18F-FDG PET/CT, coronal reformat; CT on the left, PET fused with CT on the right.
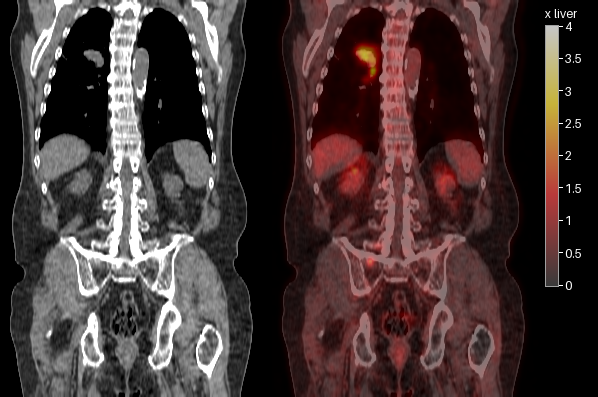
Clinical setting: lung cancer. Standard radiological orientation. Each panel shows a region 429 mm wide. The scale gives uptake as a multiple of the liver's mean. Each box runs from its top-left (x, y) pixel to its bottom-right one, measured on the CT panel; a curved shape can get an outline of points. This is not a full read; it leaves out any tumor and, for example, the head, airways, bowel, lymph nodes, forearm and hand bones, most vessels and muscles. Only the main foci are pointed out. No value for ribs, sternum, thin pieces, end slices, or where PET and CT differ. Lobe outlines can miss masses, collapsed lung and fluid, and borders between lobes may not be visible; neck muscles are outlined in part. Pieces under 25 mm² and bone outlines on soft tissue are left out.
The plane lies in the back part of the trunk.
Structures:
Left kidney: (163, 175) to (184, 199); mean uptake 1.2 times the liver's
Right kidney: (70, 169) to (91, 193)
Liver: (41, 134) to (89, 180); mean uptake on this slice 0.9 times the whole liver's mean
Left lower lobe: (143, 47) to (211, 158) and (138, 41) to (145, 46); mean uptake 0.3 times the liver's
Right lower lobe: (40, 59) to (109, 152); mean uptake 0.4 times the liver's
Left upper lobe: (138, 9) to (197, 90); mean uptake 0.2 times the liver's
Right upper lobe: (56, 6) to (111, 71); mean uptake 0.3 times the liver's
Spleen: (173, 141) to (209, 187); mean uptake 0.8 times the liver's
Aorta: (133, 47) to (148, 99); mean uptake 0.8 times the liver's
Left deep back muscles: (141, 0) to (144, 2)
Right deep back muscles: (110, 0) to (120, 2)
Right gluteus maximus: (34, 294) to (52, 371) and (51, 378) to (61, 396); mean uptake 0.5 times the liver's
Left gluteus medius: (177, 244) to (224, 324); mean uptake 0.4 times the liver's
Right gluteus medius: (44, 244) to (76, 299); mean uptake 0.3 times the liver's
Left gluteus minimus: (182, 306) to (194, 321)
Left psoas: (146, 175) to (155, 218)
Right psoas: (101, 172) to (107, 199)
Left hip bone: outline (175, 234) (189, 234) (189, 237) (192, 238) (190, 243) (179, 247) (173, 259) (174, 290) (171, 302) (178, 309) (181, 321) (172, 334) (169, 362) (163, 368) (152, 368) (149, 365) (149, 356) (150, 353) (154, 352) (157, 343) (157, 325) (163, 306) (168, 302) (167, 296) (164, 296) (163, 293) (157, 293) (155, 290) (155, 281) (162, 262) (160, 250) (164, 250) (165, 247) (169, 247) (173, 243); mean uptake 0.3 times the liver's
Right ilium: (60, 238) to (94, 296); mean uptake 0.5 times the liver's
Right hip bone: (81, 313) to (103, 368); mean uptake 0.3 times the liver's
Sacrum: (88, 250) to (160, 290) and (110, 250) to (114, 252); mean uptake 0.6 times the liver's
Left femur: (196, 325) to (222, 377); mean uptake 0.2 times the liver's
Right femur: (48, 331) to (50, 337)
Left scapula: outline (192, 0) (205, 0) (208, 24) (214, 25) (216, 31) (217, 52) (215, 62) (206, 40) (205, 25) (201, 13) (198, 12) (195, 5) (192, 5) and (219, 69) to (221, 80); mean uptake 0.4 times the liver's
Right scapula: outline (54, 0) (71, 0) (71, 2) (67, 2) (66, 5) (62, 5) (59, 9) (49, 43) (44, 52) (41, 53) (33, 77) (31, 74) (31, 56) (42, 31) (45, 28) (50, 28) (53, 24) (56, 15); mean uptake 0.5 times the liver's
Vertebrae (parts of 16 levels): (119, 0) to (140, 8) and (114, 6) to (126, 15) and (120, 6) to (139, 24) and (114, 22) to (136, 40) and (111, 38) to (133, 49) and (111, 50) to (131, 65) and (111, 63) to (130, 77) and (111, 78) to (131, 90) and (111, 91) to (132, 105) and (111, 106) to (134, 121) and (111, 122) to (140, 140) and (112, 138) to (141, 158) and (113, 159) to (121, 171) and (130, 159) to (138, 171) and (108, 178) to (121, 193) and (133, 178) to (140, 190) and (103, 194) to (122, 218) and (131, 194) to (146, 215) and (97, 213) to (121, 237) and (130, 213) to (148, 237) and (92, 231) to (117, 249) and (130, 231) to (158, 252); mean uptake 0.8 times the liver's
Right ribs: (101, 3) to (110, 12) and (75, 9) to (85, 18) and (114, 19) to (118, 24) and (63, 28) to (69, 37) and (55, 47) to (61, 58) and (48, 69) to (54, 77) and (45, 84) to (50, 96) and (41, 100) to (44, 115) and (35, 128) to (39, 140) and (34, 156) to (38, 168) and (42, 184) to (45, 193)
Left ribs: (141, 6) to (151, 15) and (179, 16) to (186, 24) and (138, 22) to (140, 27) and (189, 34) to (195, 43) and (193, 50) to (198, 58) and (196, 69) to (200, 77) and (199, 84) to (204, 93) and (202, 106) to (207, 118) and (207, 128) to (212, 140) and (212, 153) to (215, 162) and (209, 178) to (213, 190)
Focal uptake in the right lung field, in or next to the right upper lobe, at (83, 44) to (106, 77): peak uptake 2.9 times the liver's mean.